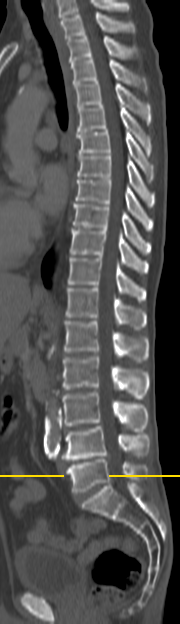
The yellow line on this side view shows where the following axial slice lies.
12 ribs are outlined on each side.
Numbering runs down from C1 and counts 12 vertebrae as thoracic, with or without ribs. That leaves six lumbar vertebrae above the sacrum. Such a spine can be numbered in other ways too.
Level: L6.
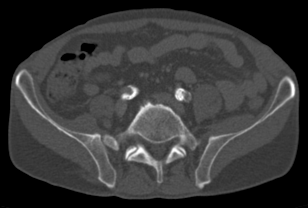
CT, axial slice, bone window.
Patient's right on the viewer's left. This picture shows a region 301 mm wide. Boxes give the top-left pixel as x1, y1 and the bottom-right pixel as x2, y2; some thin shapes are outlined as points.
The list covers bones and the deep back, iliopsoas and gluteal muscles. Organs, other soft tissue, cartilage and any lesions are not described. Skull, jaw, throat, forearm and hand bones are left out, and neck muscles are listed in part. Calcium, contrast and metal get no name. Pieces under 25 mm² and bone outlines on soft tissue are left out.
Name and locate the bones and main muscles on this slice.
[{"structure": "L6", "location": "x1=119 y1=103 x2=196 y2=149 and outline 139,147 151,158 162,162 161,183 157,181 157,172 152,165 128,160 and x1=165 y1=147 x2=182 y2=163"}, {"structure": "left iliac bone", "location": "outline 285,75 295,83 295,95 264,122 228,141 213,159 209,183 199,188 196,169 211,136 236,133 255,123 268,111"}, {"structure": "right iliac bone", "location": "outline 21,69 29,72 38,103 54,121 74,132 99,135 107,160 115,170 112,188 97,178 96,164 83,145 59,131 28,105 14,83"}, {"structure": "sacrum", "location": "x1=102 y1=135 x2=118 y2=149"}, {"structure": "left paraspinal muscles", "location": "x1=166 y1=162 x2=192 y2=192"}, {"structure": "right paraspinal muscles", "location": "x1=119 y1=162 x2=154 y2=192"}, {"structure": "right gluteus maximus", "location": "x1=78 y1=173 x2=94 y2=181"}, {"structure": "left gluteus medius", "location": "outline 284,105 289,107 288,116 282,129 271,140 216,172 213,167 222,151 239,137 260,127"}, {"structure": "right gluteus medius", "location": "outline 18,99 53,130 80,145 94,162 94,170 87,170 41,143 22,121 16,103"}, {"structure": "left psoas muscle", "location": "x1=193 y1=85 x2=220 y2=118"}, {"structure": "left iliacus muscle", "location": "x1=210 y1=108 x2=265 y2=132"}, {"structure": "right iliopsoas muscle", "location": "x1=47 y1=96 x2=114 y2=130"}]